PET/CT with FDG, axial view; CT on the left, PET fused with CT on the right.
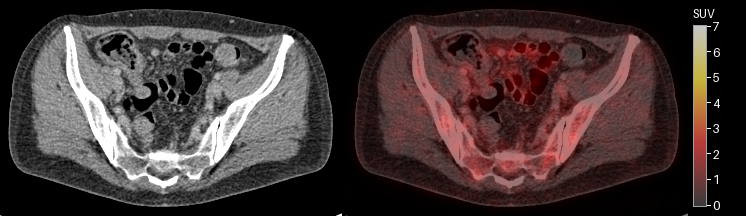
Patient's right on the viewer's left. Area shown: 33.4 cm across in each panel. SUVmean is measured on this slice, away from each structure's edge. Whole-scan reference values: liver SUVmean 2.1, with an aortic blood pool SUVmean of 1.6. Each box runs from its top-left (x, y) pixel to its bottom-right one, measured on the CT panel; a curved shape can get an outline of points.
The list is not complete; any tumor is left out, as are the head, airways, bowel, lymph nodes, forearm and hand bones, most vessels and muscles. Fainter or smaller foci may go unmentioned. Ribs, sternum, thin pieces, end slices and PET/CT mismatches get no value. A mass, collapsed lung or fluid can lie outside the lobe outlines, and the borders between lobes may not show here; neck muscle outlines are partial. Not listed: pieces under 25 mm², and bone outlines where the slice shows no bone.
The slice passes through the pelvis.
The left iliac artery is at (215, 72) to (220, 79). Right iliac artery at (113, 68) to (120, 75). Left iliac vein: (209, 82) to (222, 98). The right iliac vein is at (113, 77) to (122, 90). Left deep back muscles: (179, 182) to (188, 187). The right deep back muscles are at (139, 180) to (154, 187). The left gluteus maximus is at outline (292, 129) (300, 132) (299, 145) (294, 152) (280, 158) (250, 162) (231, 175) (213, 178) (219, 166) (250, 143) (272, 139), SUVmean 0.5. Right gluteus maximus outline (36, 117) (105, 157) (122, 177) (123, 184) (115, 184) (88, 165) (42, 147) (36, 136): SUVmean 0.6. Left gluteus medius, outline (300, 60) (305, 63) (306, 88) (299, 119) (244, 138) (244, 128) (256, 112) (289, 88), SUVmean 0.7. Right gluteus medius (33, 46) to (91, 136): SUVmean 0.7. The left gluteus minimus is at outline (289, 49) (295, 52) (291, 82) (282, 95) (261, 105) (261, 99) (283, 76), SUVmean 0.7. Right gluteus minimus (52, 37) to (75, 101): SUVmean 0.6. Left iliopsoas, (219, 45) to (279, 99), SUVmean 0.7. Right iliopsoas, (76, 40) to (114, 96), SUVmean 0.7. The left ilium is at outline (283, 36) (291, 37) (292, 42) (285, 52) (279, 81) (249, 109) (225, 153) (215, 161) (219, 117) (233, 102) (249, 96) (266, 81) (280, 56), SUVmean 1.6. The right ilium is at outline (66, 26) (74, 40) (81, 81) (100, 100) (111, 122) (111, 159) (93, 133) (86, 109) (67, 76), SUVmean 1.5. Sacrum, outline (215, 120) (212, 164) (204, 167) (197, 179) (189, 178) (185, 168) (175, 167) (171, 172) (158, 174) (157, 178) (163, 182) (177, 176) (175, 182) (161, 187) (146, 175) (130, 179) (126, 171) (116, 165) (112, 122) (125, 136) (129, 148) (143, 157) (158, 151) (179, 156) (197, 153) (204, 134), SUVmean 1.6.